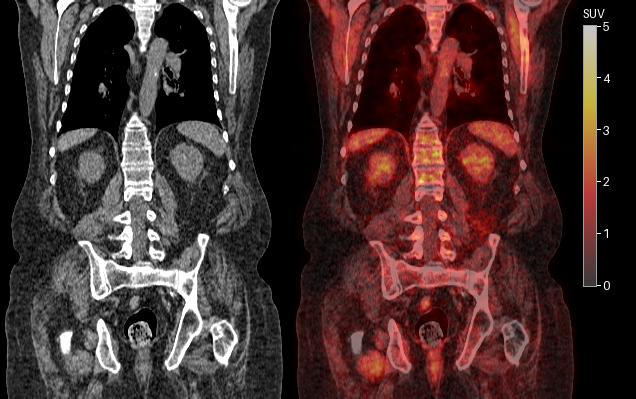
FDG PET/CT, coronal reformat; CT on the left, PET fused with CT on the right.
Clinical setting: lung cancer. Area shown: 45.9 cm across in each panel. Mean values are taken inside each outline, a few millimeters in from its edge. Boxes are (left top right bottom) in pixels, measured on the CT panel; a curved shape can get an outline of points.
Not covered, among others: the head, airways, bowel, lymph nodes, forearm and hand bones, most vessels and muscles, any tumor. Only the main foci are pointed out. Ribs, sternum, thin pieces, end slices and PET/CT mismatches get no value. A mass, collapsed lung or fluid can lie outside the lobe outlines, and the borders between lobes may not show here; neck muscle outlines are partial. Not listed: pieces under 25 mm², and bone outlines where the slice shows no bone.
The plane lies in the back part of the trunk.
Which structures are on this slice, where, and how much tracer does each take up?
| Structure | Location | Uptake |
|---|---|---|
| left kidney | (171 142 203 181) | SUVmean about 2.1, similar to the liver |
| right kidney | (77 152 104 181) | SUVmean about 2.3, above the liver |
| liver | (58 127 95 151) | SUVmean about 2.0 |
| left lower lobe | (155 67 219 130) | SUVmean about 0.5, well below the liver |
| right lower lobe | (59 56 128 138) | SUVmean about 0.5, well below the liver |
| left upper lobe | (155 4 209 68) | SUVmean about 0.5, well below the liver |
| right upper lobe | (76 6 132 65) | SUVmean about 0.4, well below the liver |
| spleen | (177 122 224 154) | SUVmean about 2.0, similar to the liver |
| aorta | (138 37 167 117) | SUVmean about 1.6, below the liver |
| pulmonary artery | (165 54 180 72) | SUVmean about 1.6, below the liver |
| right gluteus maximus | (38 330 52 368) and (35 296 47 312) and (58 386 61 398) | - |
| left gluteus medius | (204 242 242 317) | SUVmean about 0.6 |
| right gluteus medius | (52 245 88 302) | SUVmean about 0.7 |
| left gluteus minimus | (202 303 213 314) | - |
| left psoas | (155 174 175 233) | SUVmean about 1.2 |
| left iliacus | (178 249 195 265) | - |
| right psoas | (103 170 120 214) | SUVmean about 1.0 |
| left ilium, acetabulum and ischium | outline 199,232 208,236 206,250 196,270 196,310 201,318 201,329 192,337 177,366 168,370 165,360 171,353 183,307 185,306 185,298 177,291 176,279 179,270 184,270 185,272 190,270 197,261 197,234 | SUVmean about 1.0 |
| right ilium | (79 240 107 299) | SUVmean about 1.2 |
| right hip bone | (96 318 119 374) | SUVmean about 1.3 |
| sacrum | (103 260 176 293) | SUVmean about 1.3 |
| left femur | (210 320 236 364) | SUVmean about 0.4 |
| right femur | (60 332 71 353) | - |
| left humerus | (229 0 250 6) | - |
| left scapula | (222 0 238 93) | SUVmean about 1.4 |
| right scapula | outline 57,0 73,1 68,3 62,11 57,26 55,49 57,80 55,83 55,34 58,21 | SUVmean about 1.3 |
| vertebrae (parts of 12 levels) | (134 0 154 5) and (135 6 154 20) and (138 21 151 35) and (139 36 148 50) and (126 112 143 126) and (122 127 149 143) and (121 146 151 164) and (122 167 151 184) and (124 187 151 199) and (113 210 129 222) and (147 210 156 220) and (117 227 131 243) and (147 229 158 239) and (112 242 131 258) and (149 245 164 259) | SUVmean about 2.1 |
| right ribs | (126 4 132 10) and (93 7 102 16) and (80 24 85 33) and (74 37 78 46) and (71 54 75 63) and (67 69 71 80) and (65 84 69 95) and (63 103 65 111) and (57 122 60 130) and (49 146 53 154) and (51 174 53 183) | - |
| left ribs | (156 4 159 10) and (194 11 201 18) and (206 28 210 35) and (210 43 215 50) and (211 58 215 66) and (213 75 217 81) and (214 92 217 100) and (216 111 220 119) and (223 131 227 141) and (230 159 233 168) and (224 185 228 192) | - |